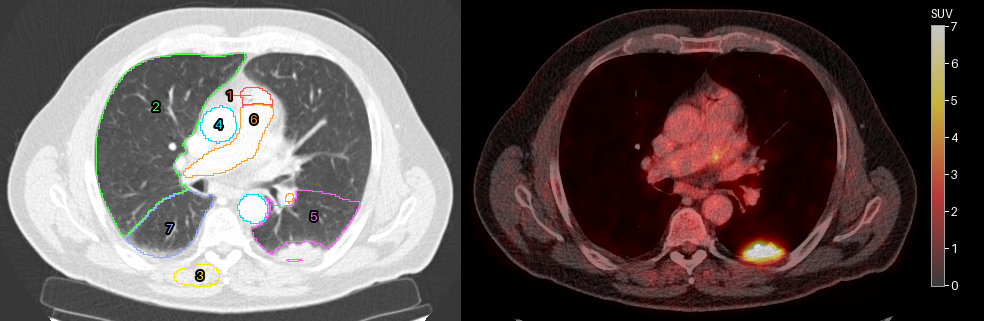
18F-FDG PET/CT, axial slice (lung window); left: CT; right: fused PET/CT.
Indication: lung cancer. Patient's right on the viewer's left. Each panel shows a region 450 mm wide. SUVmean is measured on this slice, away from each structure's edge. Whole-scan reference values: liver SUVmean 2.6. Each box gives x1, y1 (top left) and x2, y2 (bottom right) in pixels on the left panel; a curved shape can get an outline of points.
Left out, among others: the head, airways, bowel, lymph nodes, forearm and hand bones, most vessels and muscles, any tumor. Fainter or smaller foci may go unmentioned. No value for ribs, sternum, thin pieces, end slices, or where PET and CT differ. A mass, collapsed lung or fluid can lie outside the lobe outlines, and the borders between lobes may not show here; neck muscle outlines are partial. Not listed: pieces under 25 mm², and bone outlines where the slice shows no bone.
The slice passes through the chest.
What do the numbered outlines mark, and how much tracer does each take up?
1: top of the right ventricular outflow tract or start of the pulmonary artery
2: upper lobe of the right lung, mean SUV 0.4, well below the liver
3: right paraspinal muscles, mean SUV 1.1
4: aorta, mean SUV 2.0, below the liver
5: lower lobe of the left lung, mean SUV 0.7, well below the liver
6: pulmonary artery, mean SUV 2.0, below the liver
7: lower lobe of the right lung, mean SUV 0.6, well below the liver
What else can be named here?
Upper lobe of the left lung: x1=243 y1=53 x2=370 y2=200; mean SUV 0.4, well below the liver
Left paraspinal muscles: x1=231 y1=262 x2=276 y2=286; mean SUV 1.0
Left scapula: outline 411,197 415,199 415,203 408,217 388,234 371,240 371,237 385,232 393,225 402,204; mean SUV 1.1
Right scapula: outline 53,186 59,187 64,192 65,202 72,219 93,234 96,239 81,230 71,220 66,210 53,201 50,195 50,189; mean SUV 0.7
Sternum: x1=213 y1=36 x2=257 y2=52
Vertebrae (parts of three levels): x1=202 y1=208 x2=242 y2=246 and x1=230 y1=250 x2=239 y2=255 and x1=206 y1=251 x2=216 y2=257 and x1=206 y1=255 x2=241 y2=272 and x1=223 y1=278 x2=229 y2=283; mean SUV 2.0
Right ribs: x1=120 y1=54 x2=142 y2=73 and outline 88,165 92,168 98,188 105,226 89,197 86,186 and x1=187 y1=242 x2=205 y2=261 and x1=117 y1=247 x2=152 y2=269
Left ribs: x1=368 y1=105 x2=379 y2=169 and outline 362,219 364,220 358,234 349,247 332,263 321,269 311,270 321,265 328,251 and x1=242 y1=239 x2=271 y2=265
Focal uptake in the chest, left of the midline, next to the lower lobe of the left lung, at x1=276 y1=240 x2=318 y2=262: peak above the display maximum of SUV 7.